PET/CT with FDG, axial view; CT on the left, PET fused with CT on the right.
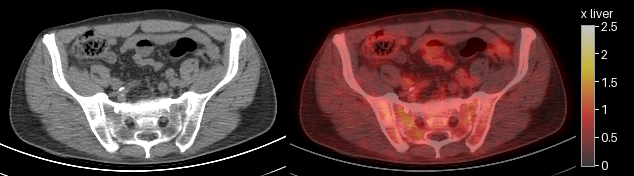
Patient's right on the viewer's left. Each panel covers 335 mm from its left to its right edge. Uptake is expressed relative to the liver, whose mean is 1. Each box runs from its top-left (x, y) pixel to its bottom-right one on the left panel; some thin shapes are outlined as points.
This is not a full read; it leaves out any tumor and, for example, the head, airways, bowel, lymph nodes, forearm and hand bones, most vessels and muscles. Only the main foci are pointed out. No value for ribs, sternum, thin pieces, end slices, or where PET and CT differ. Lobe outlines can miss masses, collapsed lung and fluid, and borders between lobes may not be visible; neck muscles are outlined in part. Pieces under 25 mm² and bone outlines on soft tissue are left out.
Pelvic level.
The right iliac artery is at (111, 78) to (118, 82). Left iliac vein at (168, 78) to (178, 87). The right iliac vein is at (112, 81) to (120, 90). Left deep back muscles: (152, 144) to (174, 156). The right deep back muscles are at (121, 145) to (142, 157), mean uptake 0.5 times the liver's. Left gluteus maximus (197, 115) to (238, 147): mean uptake 0.4 times the liver's. Right gluteus maximus, (42, 117) to (101, 154), mean uptake 0.4 times the liver's. Left gluteus medius, outline (248, 51) (256, 55) (259, 66) (250, 99) (245, 104) (204, 122) (203, 116) (209, 103) (243, 73), mean uptake 0.4 times the liver's. Right gluteus medius outline (36, 56) (40, 62) (43, 82) (55, 95) (80, 110) (86, 119) (85, 124) (57, 114) (40, 113) (31, 106) (26, 90) (26, 73) (29, 61): mean uptake 0.5 times the liver's. Right gluteus minimus at outline (43, 49) (46, 50) (49, 58) (52, 77) (68, 96) (55, 92) (46, 84) (41, 70). The left iliopsoas is at (179, 45) to (230, 91), mean uptake 0.4 times the liver's. The right iliopsoas is at (61, 56) to (109, 95), mean uptake 0.4 times the liver's. The left ilium is at outline (233, 28) (239, 28) (245, 34) (239, 46) (236, 72) (205, 102) (194, 138) (182, 151) (176, 141) (191, 108) (190, 93) (204, 94) (226, 75) (230, 65), mean uptake 0.9 times the liver's. Right ilium outline (48, 34) (54, 36) (61, 72) (66, 82) (86, 97) (99, 95) (97, 105) (116, 147) (113, 151) (107, 150) (97, 138) (80, 103) (57, 83) (50, 53) (43, 41): mean uptake 0.9 times the liver's. Sacrum, (99, 94) to (190, 156), mean uptake 1.0 times the liver's.